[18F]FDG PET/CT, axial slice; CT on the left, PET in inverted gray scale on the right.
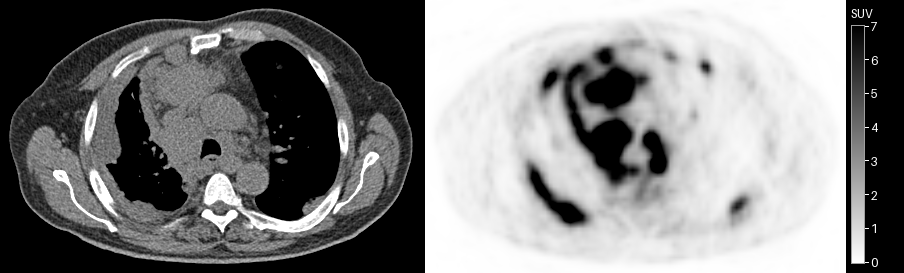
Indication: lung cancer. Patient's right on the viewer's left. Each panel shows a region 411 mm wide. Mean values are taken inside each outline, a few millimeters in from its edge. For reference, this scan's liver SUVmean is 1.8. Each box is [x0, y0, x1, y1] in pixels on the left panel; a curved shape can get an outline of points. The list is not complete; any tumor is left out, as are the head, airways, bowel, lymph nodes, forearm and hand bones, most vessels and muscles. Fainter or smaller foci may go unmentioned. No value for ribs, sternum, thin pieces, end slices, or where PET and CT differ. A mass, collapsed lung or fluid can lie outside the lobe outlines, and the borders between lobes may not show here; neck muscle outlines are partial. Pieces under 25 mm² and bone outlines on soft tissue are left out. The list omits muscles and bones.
Thoracic level.
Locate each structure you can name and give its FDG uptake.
Lower lobe of the left lung [256, 177, 324, 219]: mean SUV 0.6, well below the liver. Upper lobe of the left lung [244, 43, 338, 190]: mean SUV 0.6, well below the liver. The aorta is at [202, 95, 246, 130] and [236, 161, 269, 194], mean SUV 1.6, similar to the liver.
An area of increased uptake lies in the chest, right of the midline, next to the aorta, covering [113, 44, 248, 191]; peak above the display maximum of SUV 7. Increased uptake in the chest, right of the midline, next to a right rib covers [100, 159, 166, 227] (peak above the display maximum of SUV 7). A focus of increased uptake lies in the left lung field, in or next to the upper lobe of the left lung, at [274, 59, 287, 75]; SUV up to 6.4 here. There is a focus of increased uptake in the chest, left of the midline, next to a left rib and the lower lobe of the left lung (SUV up to 6.4 here), at [304, 195, 324, 216]. A focus of increased uptake lies in the chest, left of the midline, next to the upper lobe of the left lung, at [239, 51, 251, 61]; SUV up to 4.1 here.